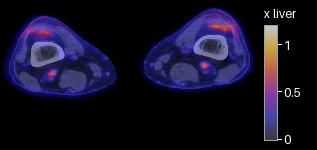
18F-FDG PET/CT, transverse slice; fused image.
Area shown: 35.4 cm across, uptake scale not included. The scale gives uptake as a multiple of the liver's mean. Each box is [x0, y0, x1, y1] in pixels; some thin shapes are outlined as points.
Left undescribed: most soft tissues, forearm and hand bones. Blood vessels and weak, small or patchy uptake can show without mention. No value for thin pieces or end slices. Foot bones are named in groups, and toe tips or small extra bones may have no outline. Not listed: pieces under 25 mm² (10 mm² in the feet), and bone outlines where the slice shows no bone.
Thighs.
Structures:
Left femur: [194, 35, 227, 59]; mean uptake 0.1 times the liver's
Right femur: [31, 42, 63, 66]; mean uptake 0.1 times the liver's